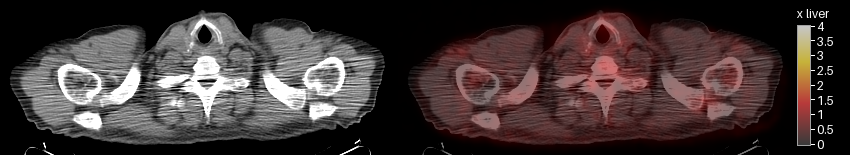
18F-FDG PET/CT, transverse slice; CT on the left, PET fused with CT on the right.
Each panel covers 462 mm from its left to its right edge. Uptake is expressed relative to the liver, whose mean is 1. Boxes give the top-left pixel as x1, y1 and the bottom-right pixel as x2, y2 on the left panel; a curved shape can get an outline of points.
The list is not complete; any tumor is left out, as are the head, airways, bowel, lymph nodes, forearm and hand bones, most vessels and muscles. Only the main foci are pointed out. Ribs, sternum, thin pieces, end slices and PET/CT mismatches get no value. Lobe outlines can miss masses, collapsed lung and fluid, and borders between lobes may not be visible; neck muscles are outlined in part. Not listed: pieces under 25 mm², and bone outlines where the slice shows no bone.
Lower neck and top of the chest.
| Structure | Location | Uptake |
|---|---|---|
| left deep back muscles | x1=212 y1=92 x2=235 y2=120 | mean uptake 0.4 times the liver's |
| right deep back muscles | x1=180 y1=95 x2=200 y2=122 | mean uptake 0.4 times the liver's |
| left clavicle | x1=265 y1=75 x2=305 y2=105 | mean uptake 0.5 times the liver's |
| right clavicle | x1=101 y1=69 x2=138 y2=105 | mean uptake 0.5 times the liver's |
| left humerus | x1=304 y1=57 x2=344 y2=96 | mean uptake 0.5 times the liver's |
| right humerus | x1=58 y1=64 x2=100 y2=105 | mean uptake 0.4 times the liver's |
| left scapula | x1=306 y1=89 x2=334 y2=118 | mean uptake 0.5 times the liver's |
| right scapula | x1=75 y1=112 x2=100 y2=128 and x1=95 y1=95 x2=102 y2=103 | mean uptake 0.3 times the liver's |
| vertebrae (parts of two levels) | x1=193 y1=56 x2=219 y2=73 and outline 194,76 201,76 197,82 205,90 211,88 219,77 234,79 237,88 218,90 207,115 200,97 195,92 182,90 183,84 | mean uptake 0.9 times the liver's |
| right rib | x1=159 y1=75 x2=188 y2=88 | - |
| left rib | x1=236 y1=78 x2=248 y2=86 | - |